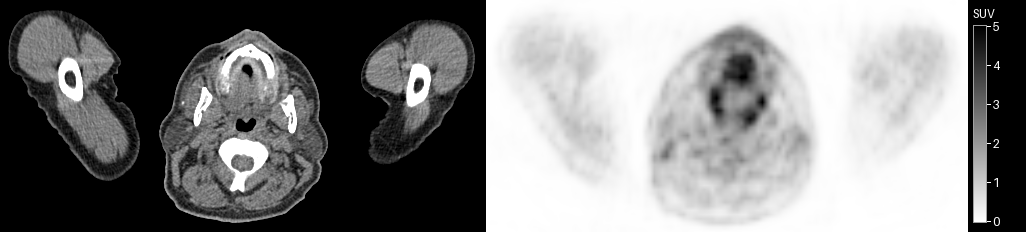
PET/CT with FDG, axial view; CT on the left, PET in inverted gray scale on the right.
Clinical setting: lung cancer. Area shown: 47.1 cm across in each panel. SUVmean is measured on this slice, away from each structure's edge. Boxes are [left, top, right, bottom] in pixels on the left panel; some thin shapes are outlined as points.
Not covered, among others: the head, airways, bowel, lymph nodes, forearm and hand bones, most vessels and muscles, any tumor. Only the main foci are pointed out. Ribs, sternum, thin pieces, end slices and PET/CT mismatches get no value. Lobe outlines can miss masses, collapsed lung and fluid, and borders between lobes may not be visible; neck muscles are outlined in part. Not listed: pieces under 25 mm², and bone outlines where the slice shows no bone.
Level of the upper cervical spine.
On this slice:
- Left humerus: [406, 63, 429, 106]; SUVmean 0.6
- Right humerus: [59, 57, 82, 101]; SUVmean 0.7
- Cervical vertebra: outline 233,138 258,143 266,152 263,163 244,178 243,191 230,189 235,170 250,172 255,166 255,158 244,152 235,152 230,156 230,168 222,159 221,152; SUVmean 1.8
An area of increased uptake lies at the level of the upper neck, over 4 cm in front of the spine, near the midline, covering [222, 45, 281, 130]; peak above SUV 5, the top of the scale. A focus of increased uptake lies at the level of the upper neck, over 4 cm in front of the spine, near the midline, at [233, 32, 260, 42]; peak SUV 2.9 in this picture. Focal uptake at the level of the upper neck, over 4 cm in front of the spine, at [266, 41, 277, 53]: peak SUV 2.9 in this picture.